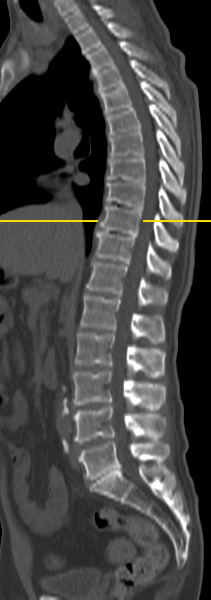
Sagittal CT along the spine; the yellow line, broken over the vertebra, marks the level of the next picture.
Level: T10.
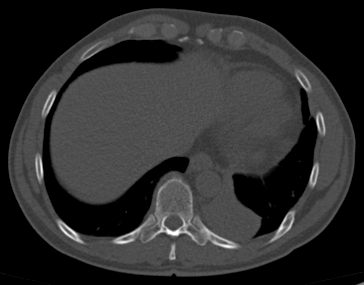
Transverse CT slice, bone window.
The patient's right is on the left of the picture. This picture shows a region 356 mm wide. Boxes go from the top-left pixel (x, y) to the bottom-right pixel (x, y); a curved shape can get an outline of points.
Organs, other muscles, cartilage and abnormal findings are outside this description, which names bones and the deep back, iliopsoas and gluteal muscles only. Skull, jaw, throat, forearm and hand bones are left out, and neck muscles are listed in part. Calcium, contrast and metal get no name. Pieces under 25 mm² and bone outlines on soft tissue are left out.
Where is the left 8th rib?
At (310, 162) to (318, 189).
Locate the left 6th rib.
At (296, 70) to (310, 92).
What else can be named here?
Left 9th rib: (267, 212) to (293, 243)
T10 vertebra: (140, 178) to (206, 245)
Right 10th rib: outline (151, 215) (154, 216) (154, 222) (135, 240) (126, 241) (125, 243) (114, 241) (114, 239) (139, 228)
Left 10th rib: outline (195, 216) (208, 230) (238, 246) (225, 248) (211, 242) (207, 234) (193, 223)
Right deep back muscles: (119, 238) to (169, 260)
Right 9th rib: (57, 221) to (87, 245)
Right 8th rib: (36, 153) to (42, 183)
Left deep back muscles: (177, 238) to (225, 263)
Left 7th rib: (317, 113) to (324, 137)
Right 6th rib: (79, 42) to (102, 61)
Part of T9: (169, 243) to (174, 259)
Right 7th rib: (42, 92) to (55, 117)